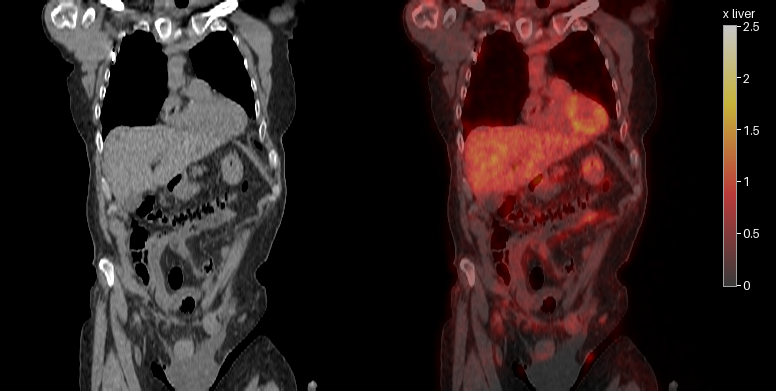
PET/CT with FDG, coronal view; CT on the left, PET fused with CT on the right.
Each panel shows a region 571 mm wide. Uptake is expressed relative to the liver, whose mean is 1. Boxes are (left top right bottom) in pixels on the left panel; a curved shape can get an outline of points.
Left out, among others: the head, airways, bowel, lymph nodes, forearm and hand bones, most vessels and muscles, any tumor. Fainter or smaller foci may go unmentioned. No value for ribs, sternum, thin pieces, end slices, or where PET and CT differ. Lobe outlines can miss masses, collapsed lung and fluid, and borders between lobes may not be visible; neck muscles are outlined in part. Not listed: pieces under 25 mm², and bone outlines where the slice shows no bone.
The plane lies in the front part of the trunk.
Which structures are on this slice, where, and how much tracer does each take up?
Structures:
- Gallbladder: (121 191 142 212); mean uptake 0.3 times the liver's
- Liver: (104 125 221 202); here 1.0 times the whole liver's mean
- Right middle lobe: (101 97 163 137); mean uptake 0.3 times the liver's
- Left upper lobe: (190 31 254 118); mean uptake 0.2 times the liver's
- Right upper lobe: (104 31 166 105); mean uptake 0.2 times the liver's
- Pancreas: (190 166 205 177)
- Stomach: (221 156 243 184) and (173 175 199 199); mean uptake 0.8 times the liver's
- Left thyroid lobe: (184 0 195 12) and (179 9 182 15)
- Right thyroid lobe: (167 0 179 15)
- Myocardium: outline 211,97 230,97 231,100 235,100 236,103 242,106 246,116 246,124 240,134 223,134 222,130 219,130 218,127 208,121 205,109; mean uptake 1.2 times the liver's
- Right atrium: (160 94 180 124); mean uptake 0.6 times the liver's
- Left ventricle: (214 103 241 130); mean uptake 0.9 times the liver's
- Right ventricle: (178 88 222 134); mean uptake 0.8 times the liver's
- Aorta: (167 56 184 90); mean uptake 0.7 times the liver's
- Right external iliac or femoral artery: (135 316 137 321)
- Pulmonary artery: (189 78 207 87)
- Right iliopsoas: (114 288 126 321)
- Right ilium: (99 260 112 287); mean uptake 0.3 times the liver's
- Left clavicle: outline 228,0 235,0 236,5 232,12 218,15 217,18 209,22 202,33 196,33 193,30 192,19 197,19 203,13 210,13 211,9 216,9 220,3 227,3; mean uptake 0.6 times the liver's
- Right clavicle: (156 19 171 40) and (101 0 122 12); mean uptake 0.6 times the liver's
- Right humerus: (51 3 77 27); mean uptake 0.4 times the liver's
- Right scapula: (83 9 94 24)
- Sternum: (175 31 180 37)
- Right ribs: (135 22 148 30) and (119 31 124 37) and (112 53 115 62) and (105 69 109 80) and (100 88 104 99) and (95 106 99 118) and (97 135 101 152)
- Left ribs: (213 22 225 27) and (233 38 237 43) and (244 59 247 68) and (251 78 256 90) and (255 103 259 115) and (260 122 265 137)